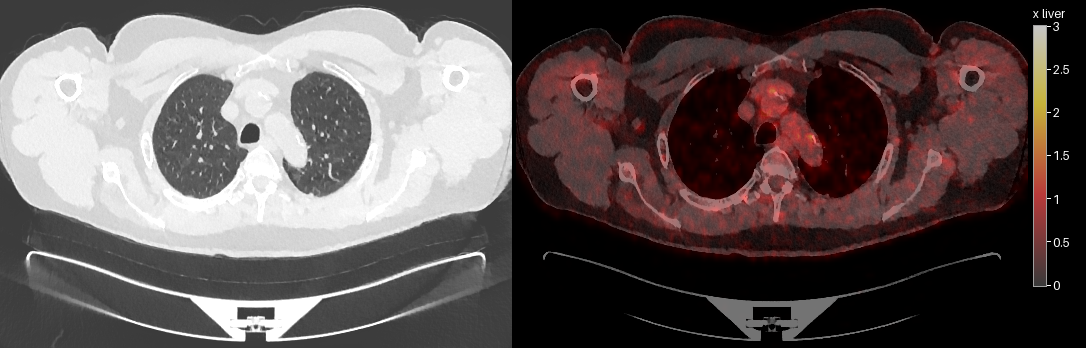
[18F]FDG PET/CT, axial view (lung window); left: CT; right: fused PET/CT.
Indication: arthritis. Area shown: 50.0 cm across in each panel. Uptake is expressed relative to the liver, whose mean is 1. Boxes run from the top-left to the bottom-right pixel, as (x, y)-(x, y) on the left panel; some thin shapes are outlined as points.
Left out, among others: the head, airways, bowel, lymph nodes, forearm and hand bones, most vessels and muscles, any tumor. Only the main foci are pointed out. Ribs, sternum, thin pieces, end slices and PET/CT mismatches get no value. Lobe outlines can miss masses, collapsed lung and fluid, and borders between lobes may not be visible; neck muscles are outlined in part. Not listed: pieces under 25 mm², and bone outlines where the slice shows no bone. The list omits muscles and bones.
The slice passes through the chest.
| Structure | Location | Uptake |
|---|---|---|
| left upper lobe | (284, 70)-(372, 196) | mean uptake 0.2 times the liver's |
| right upper lobe | (152, 73)-(246, 198) | mean uptake 0.2 times the liver's |
| aorta | (267, 116)-(304, 164) | mean uptake 0.8 times the liver's |